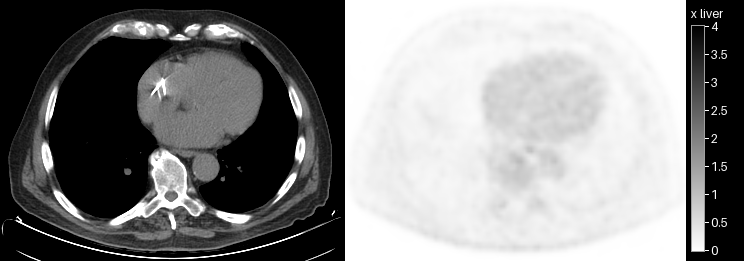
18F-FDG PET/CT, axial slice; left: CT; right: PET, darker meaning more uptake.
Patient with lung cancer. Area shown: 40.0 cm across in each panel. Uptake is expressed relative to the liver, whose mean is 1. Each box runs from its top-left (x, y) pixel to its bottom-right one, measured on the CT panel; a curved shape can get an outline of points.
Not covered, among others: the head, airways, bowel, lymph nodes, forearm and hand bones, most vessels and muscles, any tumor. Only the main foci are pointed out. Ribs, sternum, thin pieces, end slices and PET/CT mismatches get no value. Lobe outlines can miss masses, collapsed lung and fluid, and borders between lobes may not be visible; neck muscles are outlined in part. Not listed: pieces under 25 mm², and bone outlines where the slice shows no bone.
Thoracic level.
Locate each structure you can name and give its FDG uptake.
| Structure | Location | Uptake |
|---|---|---|
| left lower lobe | (200, 98) to (296, 211) | mean uptake 0.2 times the liver's |
| right lower lobe | (50, 114) to (155, 216) | mean uptake 0.2 times the liver's |
| right middle lobe | (50, 37) to (168, 128) | mean uptake 0.1 times the liver's |
| left upper lobe | outline (245, 43) (262, 53) (277, 71) (286, 88) (288, 97) (280, 98) (263, 111) (266, 92) (264, 75) (248, 57) (243, 46) | mean uptake 0.1 times the liver's |
| myocardium | outline (241, 65) (259, 73) (264, 92) (262, 104) (256, 118) (244, 132) (222, 140) (218, 135) (237, 126) (250, 111) (256, 96) (254, 79) (246, 73) (238, 73) (227, 78) (209, 94) (193, 97) (190, 95) (216, 74) | mean uptake 0.6 times the liver's |
| left atrium | (156, 111) to (217, 146) | mean uptake 0.6 times the liver's |
| right atrium | (136, 63) to (182, 123) | mean uptake 0.7 times the liver's |
| left ventricle | (189, 74) to (255, 134) | mean uptake 0.7 times the liver's |
| right ventricle | (167, 52) to (240, 96) | mean uptake 0.6 times the liver's |
| aorta | (192, 153) to (219, 182) | mean uptake 0.7 times the liver's |
| left deep back muscles | (176, 210) to (211, 229) | mean uptake 0.3 times the liver's |
| right deep back muscles | (137, 212) to (168, 232) | mean uptake 0.3 times the liver's |
| sternum | (174, 35) to (185, 39) | - |
| vertebrae (parts of two levels) | (142, 153) to (200, 216) and (169, 214) to (175, 228) | mean uptake 0.7 times the liver's |
| right ribs | (45, 88) to (56, 125) and (42, 144) to (52, 171) and outline (55, 191) (58, 191) (66, 199) (83, 220) (73, 215) (59, 202) (54, 193) and outline (140, 203) (144, 204) (139, 214) (117, 224) (108, 223) | - |
| left ribs | (289, 89) to (301, 117) and (295, 137) to (304, 162) and (273, 174) to (295, 202) and (216, 211) to (251, 222) | - |